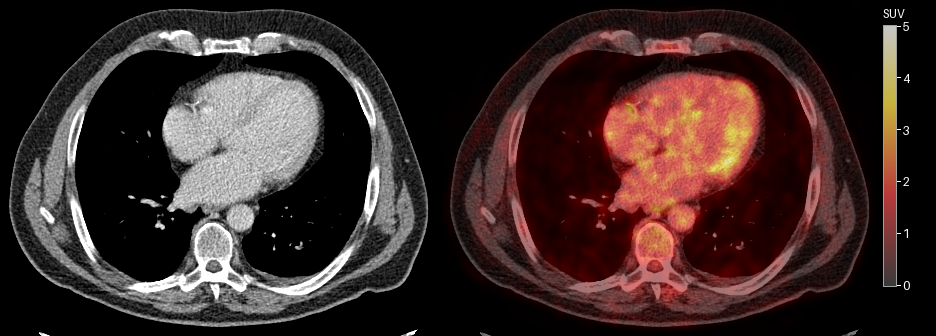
[18F]FDG PET/CT, transverse slice; CT on the left, PET fused with CT on the right.
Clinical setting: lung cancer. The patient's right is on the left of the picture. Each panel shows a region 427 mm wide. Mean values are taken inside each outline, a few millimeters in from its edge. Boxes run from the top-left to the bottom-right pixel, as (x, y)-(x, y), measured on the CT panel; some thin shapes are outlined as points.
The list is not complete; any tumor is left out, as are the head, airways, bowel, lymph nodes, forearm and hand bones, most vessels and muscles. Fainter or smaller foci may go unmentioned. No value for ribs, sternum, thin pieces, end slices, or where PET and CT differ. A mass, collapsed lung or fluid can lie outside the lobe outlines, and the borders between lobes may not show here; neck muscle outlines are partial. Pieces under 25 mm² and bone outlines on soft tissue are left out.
Chest.
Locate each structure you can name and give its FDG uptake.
The left lower lobe is at (243, 168)-(367, 280), SUVmean 0.5. Right lower lobe (78, 172)-(201, 280): SUVmean 0.6. Right middle lobe, (75, 51)-(221, 189), SUVmean 0.4. Left upper lobe outline (289, 51) (321, 58) (338, 71) (355, 93) (370, 136) (368, 171) (340, 167) (305, 187) (292, 186) (325, 151) (325, 102) (319, 87) (310, 78) (294, 70) (257, 66) (245, 60): SUVmean 0.4. Myocardium outline (285, 79) (307, 82) (318, 96) (318, 134) (307, 157) (293, 174) (282, 180) (269, 180) (266, 173) (284, 164) (305, 134) (309, 120) (309, 101) (305, 92) (296, 86) (285, 87) (274, 96) (253, 126) (230, 132) (228, 128) (255, 99): SUVmean 2.4. The left atrium is at (185, 148)-(265, 201), SUVmean 2.0. Right atrium (162, 104)-(219, 161): SUVmean 2.1. Left ventricle (226, 87)-(308, 172): SUVmean 2.2. Right ventricle (199, 70)-(284, 132): SUVmean 1.8. Aorta, (226, 204)-(254, 231), SUVmean 2.2. Left deep back muscles (222, 287)-(270, 306): SUVmean 0.9. The right deep back muscles are at (163, 285)-(210, 304), SUVmean 0.8. Right scapula at (41, 208)-(52, 221). The sternum is at (204, 39)-(249, 54). The vertebrae (parts of two levels) are at (182, 224)-(245, 291) and (211, 284)-(218, 297), SUVmean 1.9. The right ribs are at (68, 107)-(84, 166) and outline (72, 201) (76, 202) (84, 219) (88, 237) (93, 244) (91, 255) (94, 261) (78, 237) (72, 215) and (131, 273)-(183, 291). Left ribs: outline (356, 82) (364, 90) (370, 102) (375, 116) (375, 126) (373, 127) (369, 126) (368, 119) (363, 112) (354, 84) and (365, 168)-(378, 223) and outline (348, 250) (347, 258) (338, 271) (318, 288) (304, 294) (286, 294) (257, 284) (279, 289) (302, 284) (324, 272) and (244, 274)-(252, 281).